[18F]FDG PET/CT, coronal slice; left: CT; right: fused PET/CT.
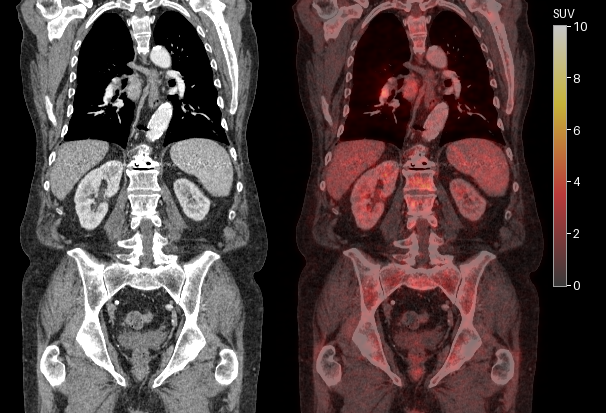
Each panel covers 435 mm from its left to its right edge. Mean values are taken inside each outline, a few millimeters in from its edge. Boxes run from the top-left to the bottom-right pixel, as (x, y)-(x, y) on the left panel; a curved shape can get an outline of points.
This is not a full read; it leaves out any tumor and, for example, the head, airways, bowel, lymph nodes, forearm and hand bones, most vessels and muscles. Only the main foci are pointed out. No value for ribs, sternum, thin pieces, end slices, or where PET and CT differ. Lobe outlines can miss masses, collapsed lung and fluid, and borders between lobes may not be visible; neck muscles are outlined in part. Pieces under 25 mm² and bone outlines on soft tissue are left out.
The plane lies in the back part of the trunk.
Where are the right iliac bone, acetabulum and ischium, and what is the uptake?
Outline (78, 247) (89, 259) (103, 265) (101, 277) (107, 299) (97, 311) (97, 321) (100, 325) (100, 331) (112, 368) (123, 377) (125, 385) (118, 383) (107, 369) (95, 363) (85, 353) (76, 338) (85, 316) (84, 285) (76, 262) (66, 252); mean SUV 1.7.
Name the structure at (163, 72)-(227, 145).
Lower lobe of the left lung, mean SUV 0.7.
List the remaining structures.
Right femur: (40, 344)-(64, 386); mean SUV 0.8
Right humerus: (37, 0)-(62, 20); mean SUV 0.6
Left kidney: (174, 178)-(209, 220); mean SUV 1.9
Left scapula: outline (189, 0) (219, 0) (224, 4) (222, 15) (228, 28) (237, 67) (236, 107) (233, 113) (230, 111) (232, 83) (217, 29) (209, 16) (202, 11) (195, 11) (191, 8); mean SUV 1.4
Right kidney: (74, 160)-(122, 228); mean SUV 2.5
Liver: (50, 139)-(108, 199); mean SUV 2.1
Upper lobe of the right lung: (77, 13)-(133, 87) and (96, 76)-(98, 80); mean SUV 0.5
Upper lobe of the left lung: (154, 11)-(212, 80); mean SUV 0.5
Middle lobe of the right lung: (74, 87)-(99, 98)
Aorta: (145, 102)-(170, 140) and (150, 47)-(170, 67); mean SUV 1.8
Left psoas muscle: (162, 184)-(183, 239); mean SUV 0.8
Right clavicle: (75, 0)-(91, 6)
Left femur: (215, 348)-(237, 385); mean SUV 0.8
Vertebrae (parts of 12 levels): (131, 0)-(146, 3) and (116, 0)-(134, 10) and (143, 0)-(162, 9) and (131, 17)-(150, 35) and (135, 34)-(149, 48) and (138, 49)-(147, 53) and (136, 144)-(144, 148) and (127, 148)-(158, 166) and (126, 169)-(159, 189) and (127, 194)-(159, 215) and (131, 216)-(140, 228) and (150, 216)-(161, 226) and (153, 231)-(167, 247) and (117, 232)-(142, 250) and (153, 246)-(176, 262) and (116, 248)-(140, 260); mean SUV 2.4
Sacrum: (103, 262)-(185, 301); mean SUV 2.1
Right psoas muscle: (106, 188)-(125, 239); mean SUV 0.7
Left ribs: outline (163, 0) (172, 1) (176, 4) (179, 4) (186, 10) (189, 16) (179, 9) (174, 8) (173, 6) (163, 5) and (150, 16)-(153, 22) and (197, 25)-(203, 35) and (204, 43)-(210, 51) and (210, 59)-(216, 69) and (214, 79)-(220, 87) and (217, 96)-(222, 106) and (221, 119)-(226, 129) and (230, 147)-(236, 158) and (237, 182)-(241, 190) and (229, 211)-(234, 218)
Right gluteus medius: (40, 257)-(78, 346); mean SUV 0.8
Spleen: (170, 137)-(232, 196); mean SUV 2.2
Right scapula: (48, 2)-(86, 40) and (46, 96)-(54, 122); mean SUV 1.3
Lower lobe of the right lung: (65, 86)-(132, 145); mean SUV 0.7
Pulmonary artery: (168, 71)-(172, 73)
Left gluteus medius: (204, 262)-(237, 346); mean SUV 0.7
Right gluteus minimus: outline (78, 304) (83, 309) (83, 314) (77, 330) (71, 339) (59, 341) (63, 332) (75, 320)
Right ribs: outline (110, 1) (115, 2) (117, 6) (101, 11) (85, 27) (87, 21) (96, 9) and (127, 19)-(129, 23) and (74, 40)-(80, 50) and (71, 56)-(76, 65) and (70, 72)-(75, 81) and (68, 88)-(73, 96) and (68, 105)-(72, 115) and (61, 124)-(67, 136) and (49, 152)-(54, 164) and (44, 181)-(48, 189) and (56, 208)-(61, 213)
Left gluteus minimus: (202, 324)-(217, 342)
Left iliac bone, acetabulum and ischium: outline (206, 250) (219, 256) (212, 262) (203, 276) (200, 286) (195, 323) (205, 343) (181, 369) (166, 376) (161, 383) (153, 387) (154, 379) (162, 372) (174, 352) (176, 341) (186, 320) (184, 310) (178, 301) (186, 280) (184, 265) (198, 259); mean SUV 1.7
Increased uptake in or close to the right kidney lies at (107, 173)-(110, 175); SUV up to 4.4 here.
A focus of increased uptake lies in the chest, right of the midline, next to the lower lobe of the right lung, at (104, 89)-(111, 96); SUV up to 4.4 here. Focal uptake in the chest, near the midline, at (132, 81)-(140, 91): SUV up to 3.8 here.